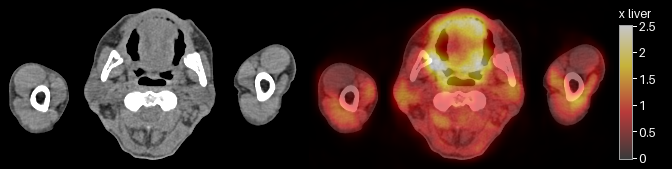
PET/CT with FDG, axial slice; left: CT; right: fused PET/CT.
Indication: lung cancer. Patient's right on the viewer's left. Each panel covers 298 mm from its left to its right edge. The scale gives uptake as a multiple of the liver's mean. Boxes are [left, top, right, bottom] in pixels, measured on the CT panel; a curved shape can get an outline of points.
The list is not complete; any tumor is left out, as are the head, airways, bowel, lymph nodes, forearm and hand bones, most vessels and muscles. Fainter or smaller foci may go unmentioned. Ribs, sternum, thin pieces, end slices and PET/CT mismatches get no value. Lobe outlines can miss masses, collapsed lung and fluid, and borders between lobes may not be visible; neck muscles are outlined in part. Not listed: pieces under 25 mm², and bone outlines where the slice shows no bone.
Level of the upper cervical spine.
Structures:
- Left humerus: [255, 72, 274, 101]; mean uptake 0.6 times the liver's
- Right humerus: [30, 85, 49, 111]; mean uptake 0.6 times the liver's
- Cervical vertebra: [125, 92, 176, 109]; mean uptake 1.0 times the liver's
Increased uptake at the level of the upper neck, near the midline, in front of the spine covers [114, 14, 182, 91] (peak above 2.5 times the liver's mean, the top of the scale). A focus of increased uptake lies in the left arm or shoulder, at [261, 89, 277, 107]; peak uptake 1.7 times the liver's mean. Focal uptake at the level of the upper neck, far left of the midline, at [200, 80, 209, 94]: peak uptake 1.5 times the liver's mean. Focal uptake at the level of the upper neck, far right of the midline, at [89, 90, 99, 102]: peak uptake 1.5 times the liver's mean.